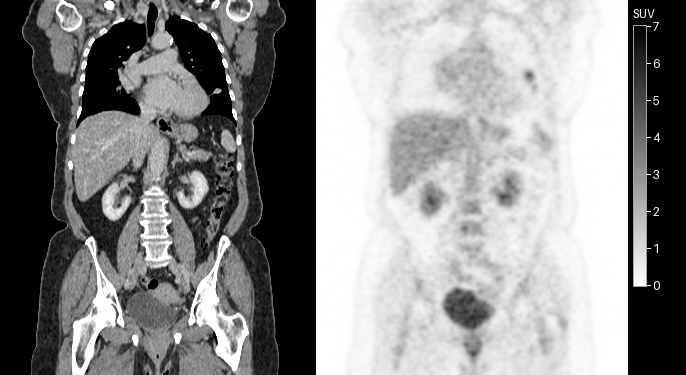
[18F]FDG PET/CT, coronal reformat; CT on the left, PET in inverted gray scale on the right.
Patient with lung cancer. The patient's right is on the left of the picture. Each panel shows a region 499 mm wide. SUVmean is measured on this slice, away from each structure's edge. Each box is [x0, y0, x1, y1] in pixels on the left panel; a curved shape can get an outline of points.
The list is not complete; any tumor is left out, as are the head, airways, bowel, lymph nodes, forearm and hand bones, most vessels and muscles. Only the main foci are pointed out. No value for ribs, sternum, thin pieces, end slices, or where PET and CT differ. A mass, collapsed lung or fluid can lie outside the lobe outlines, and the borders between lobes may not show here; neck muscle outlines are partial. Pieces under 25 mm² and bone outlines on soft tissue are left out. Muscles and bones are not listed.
The plane lies in the middle of the trunk.
Left adrenal gland: [171, 154, 180, 168]. Urinary bladder, [126, 292, 174, 329], peak SUV 6.0 in this picture. The left kidney is at [176, 171, 207, 209], SUVmean 2.8. The right kidney is at [102, 182, 130, 220], SUVmean 2.7. The liver is at [72, 111, 138, 201] and [145, 126, 157, 151], SUVmean 2.5. Left lower lobe, [204, 92, 235, 125], SUVmean 0.6. Right lower lobe, outline 112,99 131,99 138,110 136,113 125,110 96,111 86,115 77,125 82,105 111,101, SUVmean 0.6. Right middle lobe, [82, 81, 130, 104], SUVmean 0.5. The left upper lobe is at [165, 17, 226, 93], SUVmean 0.6. The right upper lobe is at [85, 21, 144, 85], SUVmean 0.5. Pancreas, [190, 150, 210, 160] and [178, 144, 186, 153], SUVmean 1.6. Spleen [220, 129, 235, 153]: SUVmean 2.1. Stomach [167, 124, 197, 141]: SUVmean 2.1. Left thyroid lobe at [158, 7, 160, 12]. The right thyroid lobe is at [137, 2, 147, 16]. Myocardium, outline 182,79 193,79 204,88 207,94 205,110 193,117 178,117 172,111 193,111 200,102 200,96 193,87 181,85 180,81, SUVmean 1.2. Left atrium [145, 77, 179, 108]: SUVmean 1.7. Right atrium at [139, 99, 154, 111]. Left ventricle, [173, 86, 199, 111], SUVmean 1.5. Aorta, [148, 141, 163, 175] and [151, 34, 171, 48], SUVmean 1.9. The left iliac artery is at [178, 262, 189, 282]. Right iliac artery at [124, 277, 128, 288] and [128, 268, 133, 275]. The left iliac vein is at [168, 257, 179, 275] and [181, 279, 189, 293], SUVmean 1.8. Right iliac vein: [129, 249, 142, 290]. The inferior vena cava is at [131, 109, 155, 170], SUVmean 2.3. Portal and splenic vein at [184, 152, 193, 156]. Pulmonary artery, [137, 49, 175, 74], SUVmean 2.0.
On PET there is increased uptake at [183, 195, 193, 200] and [191, 180, 193, 183], in or next to the left kidney (highest among them: peak SUV 5.1 in this picture). On PET there is increased uptake at [111, 195, 118, 205], in or next to the right kidney (peak SUV 5.0 in this picture).
There is a focus of increased uptake in the region below the hip bones, near the midline (peak SUV 5.0 in this picture), at [154, 351, 160, 355]. There is a focus of increased uptake in the left lung field, in or next to the left upper lobe (peak SUV 4.3 in this picture), at [211, 73, 215, 78].